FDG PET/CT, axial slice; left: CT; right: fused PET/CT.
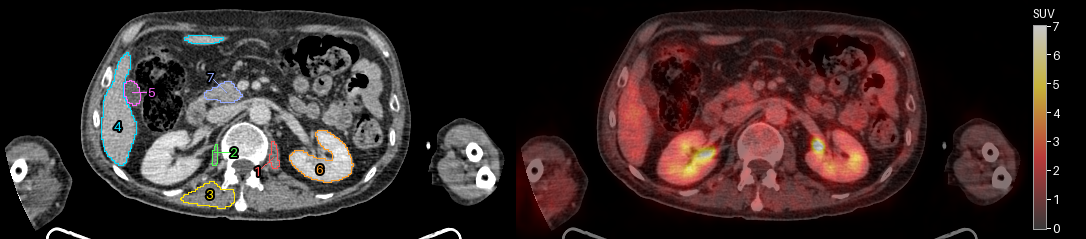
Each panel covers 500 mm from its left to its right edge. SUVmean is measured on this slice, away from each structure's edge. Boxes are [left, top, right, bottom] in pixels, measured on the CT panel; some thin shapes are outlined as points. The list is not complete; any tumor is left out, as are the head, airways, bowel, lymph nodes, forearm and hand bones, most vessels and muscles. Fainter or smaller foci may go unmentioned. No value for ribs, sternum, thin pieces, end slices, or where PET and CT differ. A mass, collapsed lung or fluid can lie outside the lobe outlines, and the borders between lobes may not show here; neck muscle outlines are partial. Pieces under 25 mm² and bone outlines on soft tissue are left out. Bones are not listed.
The slice passes through the abdomen.
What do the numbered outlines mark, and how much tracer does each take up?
1: left psoas
2: right psoas
3: right deep back muscles, SUVmean about 0.8
4: liver, SUVmean about 2.2
5: gallbladder, SUVmean about 1.4
6: left kidney, SUVmean about 2.9
7: pancreas, SUVmean about 1.9
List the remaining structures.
Right kidney: [141, 130, 199, 183]; SUVmean about 3.1
Aorta: [249, 103, 270, 123]; SUVmean about 1.9
Inferior vena cava: [208, 104, 236, 122]; SUVmean about 1.7
Left deep back muscles: [249, 181, 310, 210]; SUVmean about 1.0
On PET there is increased uptake at [295, 138, 308, 154] and [336, 154, 343, 164], in or next to the left kidney (brightest of these: peak over SUV 7, where the scale ends). On PET there is increased uptake at [165, 147, 198, 174] and [166, 144, 171, 150], in or next to the right kidney (highest among them: peak over SUV 7, where the scale ends).